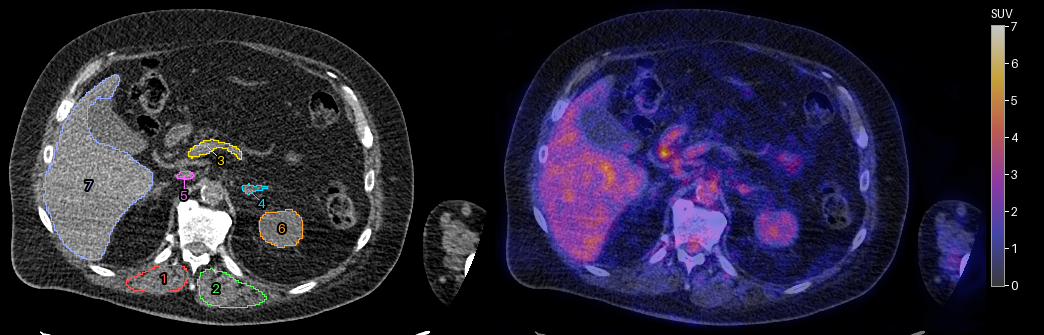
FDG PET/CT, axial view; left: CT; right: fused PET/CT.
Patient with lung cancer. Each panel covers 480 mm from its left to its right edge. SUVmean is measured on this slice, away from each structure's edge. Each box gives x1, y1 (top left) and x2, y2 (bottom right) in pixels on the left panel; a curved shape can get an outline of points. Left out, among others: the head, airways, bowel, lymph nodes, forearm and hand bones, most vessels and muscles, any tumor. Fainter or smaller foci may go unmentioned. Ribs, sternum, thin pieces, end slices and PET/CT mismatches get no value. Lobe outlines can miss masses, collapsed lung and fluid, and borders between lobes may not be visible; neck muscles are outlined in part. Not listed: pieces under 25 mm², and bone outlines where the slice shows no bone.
The slice passes through the abdomen.
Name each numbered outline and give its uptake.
1: right deep back muscles, SUVmean 0.9
2: left deep back muscles, SUVmean 0.9
3: portal and splenic vein, SUVmean 2.5
4: left adrenal gland
5: inferior vena cava
6: left kidney, SUVmean 2.6
7: liver, SUVmean 2.8
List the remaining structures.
Right adrenal gland: x1=148 y1=182 x2=169 y2=194
Gallbladder: x1=86 y1=97 x2=144 y2=153; SUVmean 1.1
Pancreas: x1=194 y1=126 x2=219 y2=142
Aorta: x1=200 y1=180 x2=224 y2=204; SUVmean 3.0
Vertebra: x1=179 y1=209 x2=230 y2=248 and x1=183 y1=251 x2=207 y2=273; SUVmean 2.1
Right ribs: x1=57 y1=100 x2=72 y2=119 and x1=45 y1=145 x2=52 y2=161 and x1=39 y1=206 x2=50 y2=230 and x1=154 y1=242 x2=173 y2=262 and x1=90 y1=265 x2=113 y2=275
Left ribs: x1=362 y1=130 x2=372 y2=145 and x1=365 y1=169 x2=373 y2=190 and x1=357 y1=228 x2=370 y2=248 and x1=221 y1=249 x2=241 y2=275 and x1=290 y1=282 x2=315 y2=293